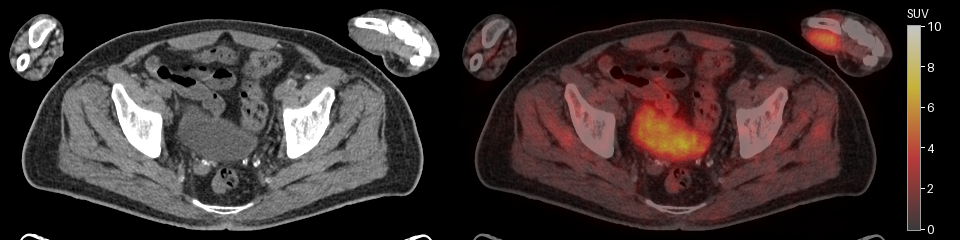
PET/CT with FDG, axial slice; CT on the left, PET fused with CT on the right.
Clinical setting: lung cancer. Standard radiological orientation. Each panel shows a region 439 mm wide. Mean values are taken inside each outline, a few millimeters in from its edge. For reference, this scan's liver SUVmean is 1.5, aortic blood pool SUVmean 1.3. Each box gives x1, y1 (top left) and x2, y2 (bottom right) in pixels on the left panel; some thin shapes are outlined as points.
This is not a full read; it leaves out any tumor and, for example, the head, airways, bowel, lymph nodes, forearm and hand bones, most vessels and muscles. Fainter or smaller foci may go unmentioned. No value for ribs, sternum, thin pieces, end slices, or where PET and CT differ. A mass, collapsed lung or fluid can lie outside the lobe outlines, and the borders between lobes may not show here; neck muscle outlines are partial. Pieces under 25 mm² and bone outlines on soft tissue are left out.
The slice passes through the pelvis.
[{"structure": "urinary bladder", "location": "x1=177 y1=108 x2=256 y2=153", "uptake": "peak SUV 6.9 in this picture"}, {"structure": "left external iliac artery", "location": "x1=285 y1=78 x2=296 y2=87"}, {"structure": "right external iliac artery", "location": "x1=148 y1=80 x2=158 y2=88"}, {"structure": "left external iliac vein", "location": "x1=274 y1=83 x2=287 y2=99"}, {"structure": "right external iliac vein", "location": "x1=157 y1=85 x2=170 y2=97"}, {"structure": "left gluteus maximus", "location": "outline 379,154 383,155 384,170 370,181 333,191 283,213 256,211 267,198 285,189 319,175 358,165", "uptake": "SUVmean about 0.9"}, {"structure": "right gluteus maximus", "location": "outline 64,148 88,163 155,183 192,205 195,213 190,216 171,213 73,176 60,165 59,155", "uptake": "SUVmean about 0.8"}, {"structure": "left gluteus medius", "location": "outline 365,92 375,92 381,101 377,121 380,153 361,162 316,170 314,161 340,149 361,124", "uptake": "SUVmean about 1.4"}, {"structure": "right gluteus medius", "location": "x1=65 y1=89 x2=104 y2=159", "uptake": "SUVmean about 1.2"}, {"structure": "left gluteus minimus", "location": "outline 347,89 358,92 355,116 343,136 329,150 316,154 314,151 338,116 339,100", "uptake": "SUVmean about 1.3"}, {"structure": "right gluteus minimus", "location": "x1=85 y1=85 x2=133 y2=151", "uptake": "SUVmean about 1.7"}, {"structure": "left iliopsoas", "location": "x1=282 y1=68 x2=340 y2=107", "uptake": "SUVmean about 1.1"}, {"structure": "right iliopsoas", "location": "x1=108 y1=69 x2=163 y2=111", "uptake": "SUVmean about 1.1"}, {"structure": "left ilium", "location": "x1=284 y1=88 x2=333 y2=157", "uptake": "SUVmean about 1.4"}, {"structure": "right ilium", "location": "x1=111 y1=85 x2=161 y2=157", "uptake": "SUVmean about 1.3"}, {"structure": "sacrum", "location": "x1=193 y1=200 x2=249 y2=213"}]
Focal uptake in or next to an elbow, forearm or hand, at x1=358 y1=33 x2=382 y2=45: peak SUV 5.2 in this picture.